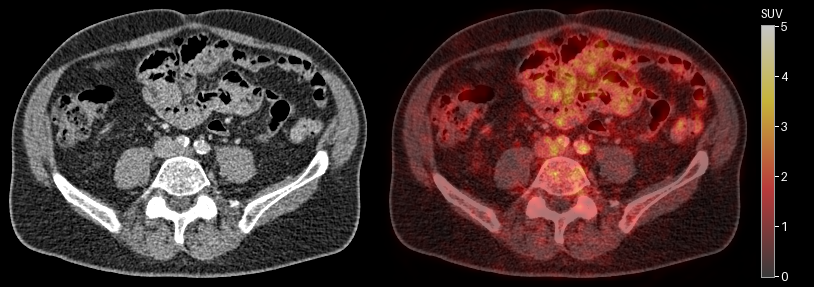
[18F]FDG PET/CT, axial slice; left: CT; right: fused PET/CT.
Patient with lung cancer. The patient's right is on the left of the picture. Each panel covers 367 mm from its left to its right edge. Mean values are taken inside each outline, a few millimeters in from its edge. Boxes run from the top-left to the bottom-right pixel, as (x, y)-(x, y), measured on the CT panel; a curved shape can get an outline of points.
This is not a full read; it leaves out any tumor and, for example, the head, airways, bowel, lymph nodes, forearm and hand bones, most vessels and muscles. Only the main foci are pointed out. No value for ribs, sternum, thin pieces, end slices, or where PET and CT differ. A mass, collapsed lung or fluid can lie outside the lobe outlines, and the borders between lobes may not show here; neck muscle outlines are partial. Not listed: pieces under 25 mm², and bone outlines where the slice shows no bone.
Lower abdomen, at the iliac crests.
Left common iliac artery at (193, 140)-(211, 153). The right common iliac artery is at (175, 136)-(188, 147). The left common iliac vein is at (175, 148)-(192, 156). The right common iliac vein is at (155, 140)-(171, 156). Left deep back muscles (189, 219)-(237, 258): SUVmean 0.9. Right deep back muscles (123, 214)-(174, 256): SUVmean 0.8. Left gluteus medius outline (315, 180) (317, 192) (302, 207) (260, 224) (267, 209): SUVmean 0.7. Right gluteus medius: (70, 206)-(89, 218). Left psoas, (216, 146)-(252, 181), SUVmean 0.8. The right psoas is at (115, 148)-(151, 185), SUVmean 0.7. The left ilium is at outline (320, 149) (328, 156) (323, 173) (273, 202) (257, 217) (248, 232) (241, 232) (238, 223) (246, 206) (296, 182), SUVmean 1.1. Right ilium outline (55, 169) (79, 193) (112, 209) (120, 223) (119, 232) (112, 232) (82, 207) (69, 201) (53, 181): SUVmean 0.9. Sacrum at (230, 200)-(237, 205). Vertebra (150, 157)-(208, 195) and outline (160, 200) (176, 214) (186, 213) (202, 202) (208, 209) (209, 218) (198, 216) (187, 222) (182, 242) (176, 241) (176, 226) (172, 219) (149, 216): SUVmean 1.8.